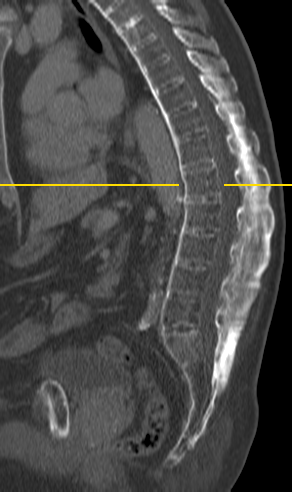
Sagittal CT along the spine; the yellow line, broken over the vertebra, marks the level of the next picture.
The line runs through the body of L1.
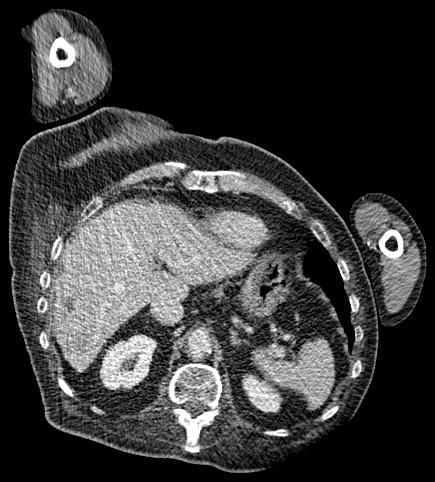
Axial CT, soft-tissue window.
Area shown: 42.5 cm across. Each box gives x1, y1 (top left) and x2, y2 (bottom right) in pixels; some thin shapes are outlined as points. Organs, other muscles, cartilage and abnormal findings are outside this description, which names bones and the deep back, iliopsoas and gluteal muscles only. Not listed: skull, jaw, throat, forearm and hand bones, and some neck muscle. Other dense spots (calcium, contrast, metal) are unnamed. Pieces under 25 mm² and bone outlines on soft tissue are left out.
The L1 vertebra is at x1=169 y1=364 x2=220 y2=405 and x1=178 y1=410 x2=217 y2=451. The part of L2 is at x1=175 y1=409 x2=183 y2=414. Left humerus: x1=379 y1=230 x2=403 y2=257. Right humerus: x1=49 y1=38 x2=75 y2=67. The left paraspinal muscles are at x1=201 y1=424 x2=260 y2=456. Right paraspinal muscles: x1=124 y1=420 x2=183 y2=449. The right psoas muscle is at x1=158 y1=387 x2=163 y2=400. Right ribs: x1=81 y1=198 x2=102 y2=217 and x1=52 y1=238 x2=62 y2=257 and x1=41 y1=272 x2=49 y2=286 and x1=38 y1=298 x2=46 y2=311 and x1=40 y1=332 x2=46 y2=348 and x1=58 y1=378 x2=71 y2=396 and x1=92 y1=406 x2=102 y2=412. The left ribs are at x1=287 y1=204 x2=297 y2=214 and x1=314 y1=225 x2=328 y2=245 and x1=338 y1=260 x2=348 y2=279 and x1=351 y1=296 x2=357 y2=311 and x1=355 y1=326 x2=362 y2=339 and x1=354 y1=361 x2=360 y2=376 and x1=323 y1=406 x2=337 y2=419 and x1=266 y1=430 x2=286 y2=436.